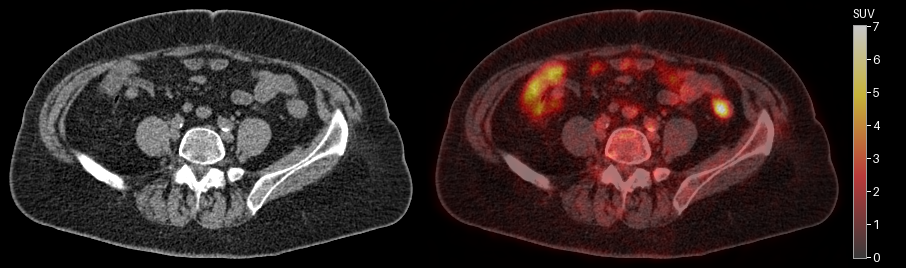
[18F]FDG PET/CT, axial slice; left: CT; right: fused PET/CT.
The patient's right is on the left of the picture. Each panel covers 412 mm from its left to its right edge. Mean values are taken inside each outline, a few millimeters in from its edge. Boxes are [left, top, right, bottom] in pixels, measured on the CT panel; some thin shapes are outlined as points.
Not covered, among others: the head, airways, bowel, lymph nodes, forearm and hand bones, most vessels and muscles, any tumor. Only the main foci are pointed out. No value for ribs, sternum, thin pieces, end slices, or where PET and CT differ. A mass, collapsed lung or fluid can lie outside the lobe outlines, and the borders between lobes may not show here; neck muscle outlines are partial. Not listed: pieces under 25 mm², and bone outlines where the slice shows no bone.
Lower abdomen, at the iliac crests.
The left iliac artery is at [218, 118, 234, 131]. The right iliac artery is at [172, 115, 183, 127]. Left iliac vein: [221, 131, 234, 142]. The right iliac vein is at [170, 126, 178, 139]. Left paraspinal muscles, [202, 191, 243, 227], mean SUV 0.8. Right paraspinal muscles [136, 181, 191, 224]: mean SUV 0.9. The left gluteus medius is at [270, 155, 337, 197], mean SUV 0.7. The left psoas muscle is at [236, 118, 269, 156], mean SUV 1.0. Left iliacus muscle outline 324,120 328,121 325,134 308,154 272,170 265,168 290,149 308,143: mean SUV 1.0. Right psoas muscle [138, 118, 171, 156]: mean SUV 0.8. Left iliac bone, outline 336,108 340,109 348,126 343,151 327,154 289,174 252,214 247,197 256,181 298,163 312,152 329,130, mean SUV 1.3. Right iliac bone, outline 75,152 86,155 108,172 120,177 124,188 113,187 93,176 85,170, mean SUV 0.6. Vertebra, [181, 128, 221, 163] and outline 184,166 186,167 181,172 182,175 189,171 195,182 200,183 207,174 211,174 217,185 210,185 206,190 201,190 198,197 188,183 175,180 175,175, mean SUV 2.2.
There is increased uptake outside the named organs at [100, 80, 114, 100], [116, 68, 135, 79] and [289, 101, 301, 115] (highest among them: peak above the display maximum of SUV 7).